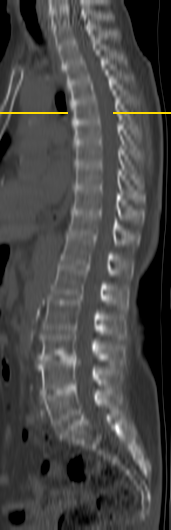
The yellow line on this side view shows where the following axial slice lies.
The slice is at T6.
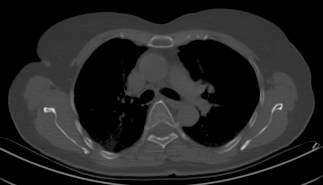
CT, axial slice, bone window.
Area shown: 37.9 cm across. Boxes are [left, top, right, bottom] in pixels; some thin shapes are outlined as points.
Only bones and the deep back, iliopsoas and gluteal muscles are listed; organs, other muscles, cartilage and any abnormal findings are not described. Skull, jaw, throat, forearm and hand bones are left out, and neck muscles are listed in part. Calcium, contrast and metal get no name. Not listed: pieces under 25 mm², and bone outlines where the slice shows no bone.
T6: [148, 101, 175, 127] and [148, 134, 177, 147]. The left rib 3 is at [251, 61, 259, 75]. Left rib 4 at [260, 90, 263, 104]. Left rib 5: [249, 113, 256, 127]. Left rib 6: [220, 136, 240, 152]. The right rib 3 is at [71, 93, 75, 113]. Right rib 4 at [75, 121, 81, 133]. Right rib 5: [84, 138, 92, 147]. Right rib 6 at [101, 151, 117, 158]. The sternum is at [150, 36, 174, 47]. The left scapula is at [241, 103, 282, 149]. Right scapula at [43, 107, 88, 153]. Left paraspinal muscles: [168, 141, 193, 158]. The right paraspinal muscles are at [137, 143, 160, 160].